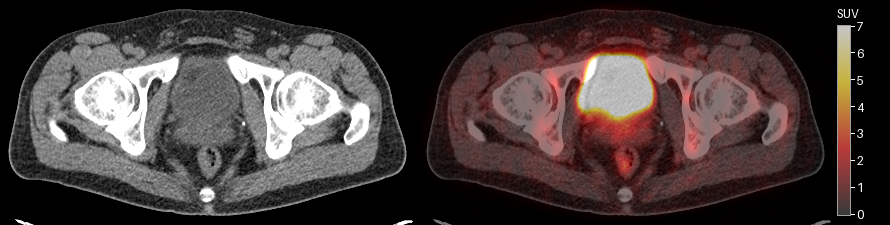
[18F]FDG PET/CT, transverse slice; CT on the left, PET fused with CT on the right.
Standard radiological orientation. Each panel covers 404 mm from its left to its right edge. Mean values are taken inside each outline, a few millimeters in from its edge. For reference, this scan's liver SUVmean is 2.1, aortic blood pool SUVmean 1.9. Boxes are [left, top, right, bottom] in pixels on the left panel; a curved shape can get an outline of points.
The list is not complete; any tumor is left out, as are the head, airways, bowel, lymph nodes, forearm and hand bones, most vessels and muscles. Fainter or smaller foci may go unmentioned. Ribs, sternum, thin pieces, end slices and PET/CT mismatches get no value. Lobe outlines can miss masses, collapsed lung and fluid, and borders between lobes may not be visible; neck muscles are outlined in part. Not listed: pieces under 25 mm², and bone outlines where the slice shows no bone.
The slice passes through the pelvis.
The urinary bladder is at [172, 57, 238, 115], peak above SUV 7, the top of the scale. The left femoral artery is at [279, 44, 289, 55]. Right femoral artery: [123, 44, 133, 52]. The left femoral vein is at [265, 47, 278, 60]. Right femoral vein: [133, 47, 144, 58]. The left gluteus maximus is at [230, 142, 373, 198], SUVmean 0.5. The right gluteus maximus is at outline 42,138 57,144 104,150 170,176 181,185 184,197 154,194 112,175 46,163 37,149 37,142, SUVmean 0.5. Right gluteus medius [33, 84, 55, 127]: SUVmean 0.7. Right gluteus minimus: [54, 104, 59, 115]. Left iliopsoas [290, 45, 323, 69]: SUVmean 0.6. Right iliopsoas, [91, 44, 124, 64], SUVmean 0.6. Left acetabulum, superior pubic ramus and ischium, outline 229,55 282,72 282,77 271,90 271,103 275,110 300,121 303,127 283,156 275,159 266,151 267,123 260,83 254,77 248,82 240,82 224,62, SUVmean 1.1. Right acetabulum, superior pubic ramus and ischium outline 174,57 179,58 176,73 167,82 148,87 142,123 144,149 141,154 131,154 106,129 111,121 127,117 140,105 137,87 123,72: SUVmean 1.4. Coccyx or lowest sacrum: [200, 189, 213, 200]. The left femur is at [276, 72, 369, 144], SUVmean 0.5. The right femur is at [73, 71, 133, 126] and [49, 118, 66, 141], SUVmean 0.5.
On PET there is increased uptake at [159, 53, 235, 120], in or next to the urinary bladder (peak above SUV 7, the top of the scale).